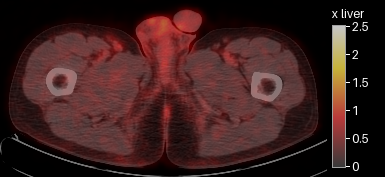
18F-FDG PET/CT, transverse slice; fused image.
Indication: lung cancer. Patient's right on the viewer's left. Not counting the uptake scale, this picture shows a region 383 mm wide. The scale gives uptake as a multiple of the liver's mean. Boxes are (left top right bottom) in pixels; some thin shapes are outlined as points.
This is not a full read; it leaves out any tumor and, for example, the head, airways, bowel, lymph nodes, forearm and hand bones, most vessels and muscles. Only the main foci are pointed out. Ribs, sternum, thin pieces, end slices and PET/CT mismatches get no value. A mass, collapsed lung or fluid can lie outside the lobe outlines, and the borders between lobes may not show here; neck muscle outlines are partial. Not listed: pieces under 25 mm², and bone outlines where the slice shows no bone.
Level of the upper thighs, below the pelvic bones.
Left gluteus maximus, (202 110 280 154), about 0.2 x liver. Right gluteus maximus (46 105 127 151): about 0.3 x liver. The left femur is at (251 72 282 101), about 0.2 x liver. Right femur, (46 68 76 95), about 0.3 x liver.